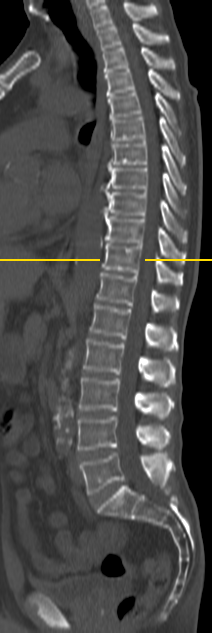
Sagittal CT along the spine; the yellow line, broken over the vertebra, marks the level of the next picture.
The slice is at T11.
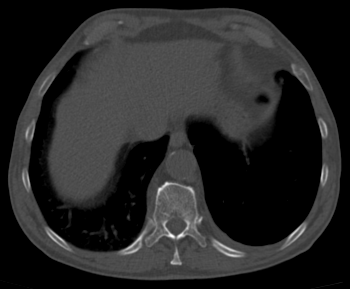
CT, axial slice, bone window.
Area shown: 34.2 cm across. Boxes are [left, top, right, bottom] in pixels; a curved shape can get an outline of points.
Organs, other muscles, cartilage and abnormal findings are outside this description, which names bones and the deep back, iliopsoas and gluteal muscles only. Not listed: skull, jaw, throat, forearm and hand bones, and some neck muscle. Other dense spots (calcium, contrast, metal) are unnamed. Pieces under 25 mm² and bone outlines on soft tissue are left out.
Part of T10: [170, 249, 180, 263]. The T11 vertebra is at [146, 181, 206, 246]. Left rib 7: [298, 69, 311, 89]. The left rib 8 is at [318, 117, 326, 137]. The left rib 9 is at [321, 163, 328, 185]. Left rib 10: [281, 221, 306, 248]. The left rib 11 is at [211, 239, 245, 257]. Right rib 7 at [39, 72, 55, 94]. The right rib 8 is at [26, 120, 34, 140]. Right rib 9: [22, 167, 29, 191]. The right rib 10 is at [44, 226, 71, 249]. Right rib 11: [118, 219, 152, 254]. Left paraspinal muscles: [183, 243, 231, 268]. The right paraspinal muscles are at [126, 243, 171, 266].